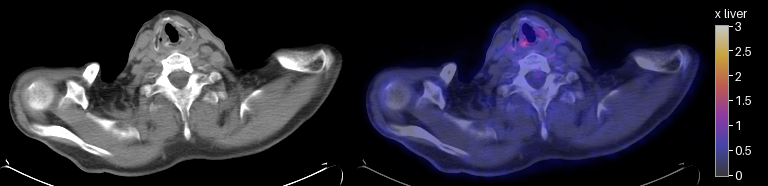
18F-FDG PET/CT, axial view; left: CT; right: fused PET/CT.
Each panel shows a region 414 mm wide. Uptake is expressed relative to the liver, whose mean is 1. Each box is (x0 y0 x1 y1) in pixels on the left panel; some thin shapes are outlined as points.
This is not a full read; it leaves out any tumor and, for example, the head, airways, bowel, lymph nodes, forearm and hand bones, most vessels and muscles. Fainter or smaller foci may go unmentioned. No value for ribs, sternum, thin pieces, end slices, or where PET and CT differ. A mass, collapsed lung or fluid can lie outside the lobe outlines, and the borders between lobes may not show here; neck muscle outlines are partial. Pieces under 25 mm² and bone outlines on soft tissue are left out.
Level of the thoracic inlet.
Left deep back muscles (191 101 216 134): mean uptake 0.4 times the liver's. Right deep back muscles (155 98 178 135): mean uptake 0.4 times the liver's. Left clavicle at (279 53 324 71). Right clavicle: (84 64 97 82). Right humerus: (26 82 53 111). Left scapula: (325 57 328 64). Right scapula, outline 35,125 63,127 84,142 108,153 94,153 68,138 40,133 35,129 and (58 81 86 107) and outline 100,119 109,120 117,125 122,130 121,136 123,141 117,135 111,133 109,129 104,128 96,120, mean uptake 0.3 times the liver's. Vertebrae (parts of four levels): (162 53 187 63) and outline 187,59 192,66 205,66 205,67 198,68 197,66 193,66 191,72 185,70 171,71 166,76 166,79 163,82 157,82 154,76 153,77 146,76 148,73 151,72 161,73 163,70 163,64 171,65 180,64 and outline 197,74 211,76 213,82 206,83 199,89 200,92 192,100 188,115 184,119 170,97 161,92 146,95 148,86 166,80 176,89 182,90 190,78 and (204 92 217 103) and (185 123 189 138). Left rib at (211 72 220 80).